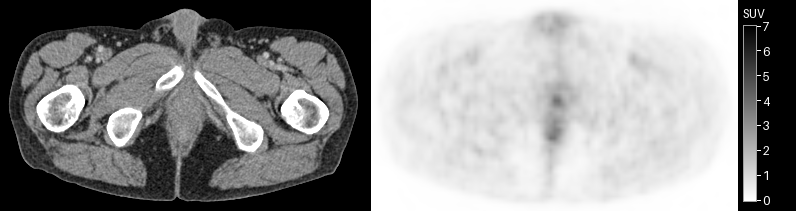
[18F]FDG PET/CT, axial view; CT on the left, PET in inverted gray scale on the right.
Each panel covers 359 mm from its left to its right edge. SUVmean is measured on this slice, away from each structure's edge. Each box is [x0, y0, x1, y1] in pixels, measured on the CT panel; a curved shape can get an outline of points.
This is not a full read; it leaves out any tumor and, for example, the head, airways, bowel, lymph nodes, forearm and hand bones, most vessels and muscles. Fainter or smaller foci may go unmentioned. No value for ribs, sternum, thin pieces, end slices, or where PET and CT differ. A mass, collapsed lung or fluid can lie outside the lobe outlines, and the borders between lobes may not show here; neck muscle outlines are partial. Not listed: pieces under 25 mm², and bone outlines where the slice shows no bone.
Pelvic level.
The left gluteus maximus is at [215, 143, 317, 187], SUVmean about 0.8. The right gluteus maximus is at [47, 142, 145, 184], SUVmean about 0.7. Left iliopsoas at [283, 76, 296, 90]. Right iliopsoas [69, 66, 86, 84]: SUVmean about 1.0. The left ischium and pubic bone are at outline 195,68 214,86 233,113 262,128 262,141 252,152 238,145 220,109 193,76, SUVmean about 0.9. Right ischium, [107, 108, 142, 145], SUVmean about 1.0. Right pubic bone [155, 66, 183, 92]: SUVmean about 1.1. Left femur, [280, 89, 328, 133], SUVmean about 0.8. Right femur, [37, 85, 84, 131], SUVmean about 0.7.